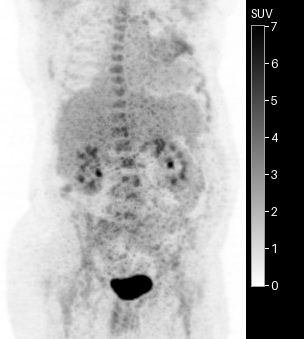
MIP of an FDG PET scan, right anterior oblique view, rotated 25°, from the shoulders to the upper thighs; darker means more uptake.
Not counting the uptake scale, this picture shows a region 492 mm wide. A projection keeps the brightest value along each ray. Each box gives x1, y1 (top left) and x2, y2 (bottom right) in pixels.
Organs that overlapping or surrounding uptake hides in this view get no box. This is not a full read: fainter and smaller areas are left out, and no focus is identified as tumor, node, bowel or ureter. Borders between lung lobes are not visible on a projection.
From top to bottom:
Liver: x1=54 y1=69 x2=181 y2=183; projected value about SUV 2.5
Spleen: x1=138 y1=91 x2=205 y2=140; projected value about SUV 2.1
Left kidney: x1=145 y1=130 x2=197 y2=195; peak SUV 5.4 in this picture
Right kidney: x1=67 y1=139 x2=113 y2=200; peak above SUV 7, the top of the scale
Urinary bladder: x1=108 y1=271 x2=155 y2=306; peak above SUV 7, the top of the scale
An area of increased uptake lies in the chest, left of the midline, covering x1=161 y1=37 x2=193 y2=63; peak SUV 4.0 in this picture.